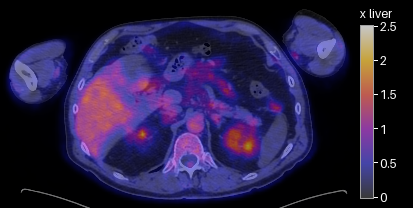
[18F]FDG PET/CT, transverse slice; PET fused with CT.
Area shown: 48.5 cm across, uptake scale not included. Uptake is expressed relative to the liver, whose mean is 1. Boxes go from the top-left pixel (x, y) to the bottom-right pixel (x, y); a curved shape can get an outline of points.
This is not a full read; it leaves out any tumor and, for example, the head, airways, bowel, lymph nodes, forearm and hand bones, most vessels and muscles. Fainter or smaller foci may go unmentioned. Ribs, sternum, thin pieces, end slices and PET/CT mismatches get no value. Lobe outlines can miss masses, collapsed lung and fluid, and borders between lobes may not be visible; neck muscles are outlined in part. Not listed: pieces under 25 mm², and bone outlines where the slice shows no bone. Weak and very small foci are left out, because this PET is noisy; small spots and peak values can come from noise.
Abdominal level.
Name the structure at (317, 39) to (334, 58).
Left humerus, mean uptake 0.4 times the liver's.
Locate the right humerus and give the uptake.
At (15, 61) to (37, 90); mean uptake 0.3 times the liver's.
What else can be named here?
Vertebra: (173, 133) to (209, 177); mean uptake 0.9 times the liver's
Left adrenal gland: (211, 115) to (222, 127)
Pancreas: (234, 106) to (259, 125) and (204, 86) to (227, 108); mean uptake 0.7 times the liver's
Aorta: (186, 115) to (203, 132); mean uptake 1.1 times the liver's
Stomach: (164, 53) to (192, 81); mean uptake 0.5 times the liver's
Portal and splenic vein: (140, 91) to (161, 101) and (217, 110) to (232, 116)
Inferior vena cava: (163, 104) to (181, 113); mean uptake 0.8 times the liver's
Right adrenal gland: (160, 111) to (174, 116)
Right ribs: (78, 78) to (84, 89) and (73, 104) to (77, 112) and (81, 142) to (89, 155) and (163, 160) to (172, 172) and (113, 172) to (126, 179)
Left deep back muscles: (194, 170) to (238, 190); mean uptake 0.4 times the liver's
Spleen: (257, 113) to (287, 167)
Liver: (78, 55) to (181, 159); here 1.0 times the whole liver's mean
Left ribs: (270, 47) to (280, 57) and (289, 76) to (293, 86) and (295, 102) to (300, 113) and (281, 144) to (292, 157) and (205, 154) to (216, 167) and (243, 172) to (256, 179)
Right deep back muscles: (138, 173) to (187, 190); mean uptake 0.4 times the liver's